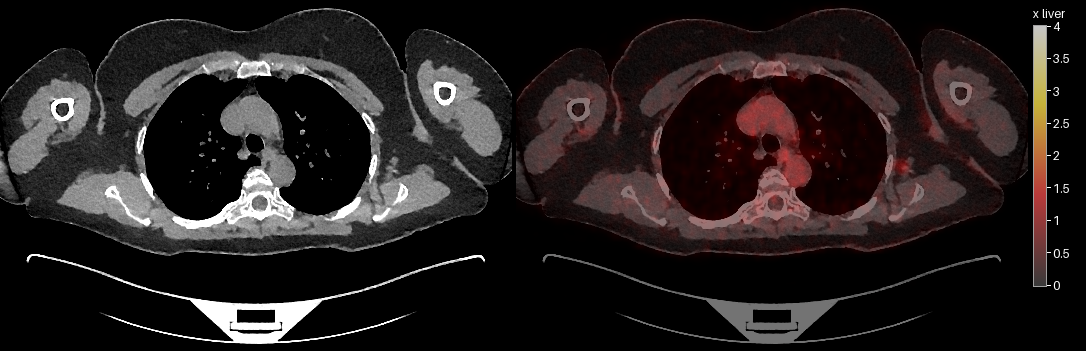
18F-FDG PET/CT, axial slice; left: CT; right: fused PET/CT.
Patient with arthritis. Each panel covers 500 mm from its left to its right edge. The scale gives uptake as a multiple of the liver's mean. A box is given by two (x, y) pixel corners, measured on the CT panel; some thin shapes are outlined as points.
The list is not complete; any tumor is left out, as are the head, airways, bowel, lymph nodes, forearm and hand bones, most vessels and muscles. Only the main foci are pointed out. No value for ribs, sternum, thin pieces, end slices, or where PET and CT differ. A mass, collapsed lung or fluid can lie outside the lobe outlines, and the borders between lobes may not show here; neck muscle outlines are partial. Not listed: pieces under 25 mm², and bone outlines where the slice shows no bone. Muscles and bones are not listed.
The slice passes through the chest.
The lower lobe of the left lung is at (281, 184)-(352, 214), about 0.2 x liver. Upper lobe of the left lung (255, 74)-(370, 197): about 0.2 x liver. The upper lobe of the right lung is at (143, 74)-(257, 219), about 0.2 x liver. Aorta, (239, 95)-(278, 134) and (269, 157)-(295, 186), about 0.9 x liver.